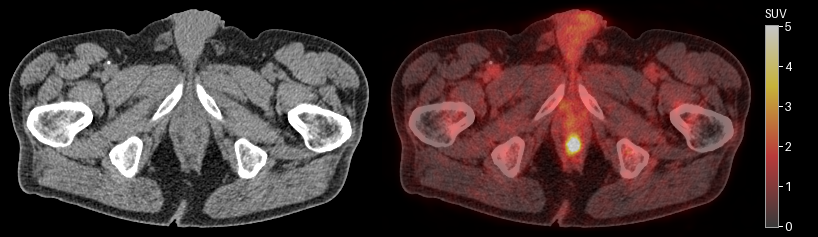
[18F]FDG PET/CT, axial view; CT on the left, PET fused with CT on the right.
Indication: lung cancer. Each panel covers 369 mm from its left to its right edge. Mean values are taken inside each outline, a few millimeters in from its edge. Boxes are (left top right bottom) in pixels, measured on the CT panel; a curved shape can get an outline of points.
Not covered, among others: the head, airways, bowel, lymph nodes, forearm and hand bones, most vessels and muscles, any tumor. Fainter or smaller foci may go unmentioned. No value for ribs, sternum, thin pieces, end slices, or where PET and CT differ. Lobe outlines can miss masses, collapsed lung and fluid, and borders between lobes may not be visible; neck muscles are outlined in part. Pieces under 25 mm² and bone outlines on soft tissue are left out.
Pelvic level.
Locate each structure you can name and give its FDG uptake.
| Structure | Location | Uptake |
|---|---|---|
| left gluteus maximus | (207 158 334 217) | SUVmean 0.5 |
| right gluteus maximus | (34 150 160 209) | SUVmean 0.5 |
| left iliopsoas | (280 82 308 103) | SUVmean 0.9 |
| right iliopsoas | (72 81 99 103) | SUVmean 0.7 |
| left ischium | (235 138 266 177) | SUVmean 1.3 |
| left pubic bone | outline 198,84 214,100 224,123 216,122 205,110 196,93 | SUVmean 1.5 |
| right ischium | (109 137 141 177) | SUVmean 1.2 |
| right inferior pubic (ischiopubic) ramus | outline 179,84 181,91 177,102 168,113 152,120 162,101 | SUVmean 1.4 |
| left femur | (288 103 351 152) | SUVmean 0.7 |
| right femur | (27 101 92 146) | SUVmean 0.8 |
There is also increased uptake at (185 137 197 151) (peak above SUV 5, the top of the scale), outside the named organs.